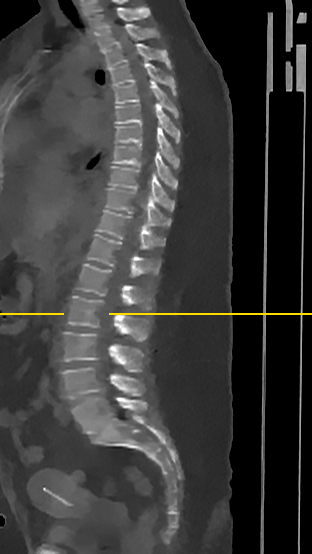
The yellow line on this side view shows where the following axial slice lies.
The line crosses the L2 vertebral body.
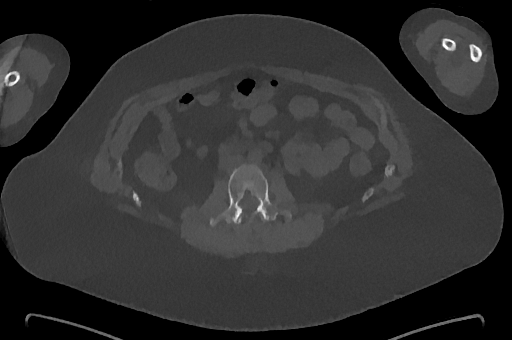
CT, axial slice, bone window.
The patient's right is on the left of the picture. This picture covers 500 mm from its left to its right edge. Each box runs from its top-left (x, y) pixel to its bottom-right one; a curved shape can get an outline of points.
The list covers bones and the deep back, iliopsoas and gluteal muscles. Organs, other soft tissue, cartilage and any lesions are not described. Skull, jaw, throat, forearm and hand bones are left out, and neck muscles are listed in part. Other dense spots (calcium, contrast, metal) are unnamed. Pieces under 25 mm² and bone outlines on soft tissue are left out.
L2 vertebra at outline (242, 164) (254, 166) (263, 174) (268, 183) (269, 202) (291, 212) (289, 219) (283, 214) (278, 214) (275, 219) (265, 219) (260, 211) (252, 214) (261, 201) (254, 194) (245, 193) (237, 205) (246, 214) (239, 214) (231, 222) (221, 219) (210, 225) (210, 220) (223, 214) (230, 205) (229, 178). The left 10th rib is at (385, 164) to (394, 177). The left 11th rib is at (363, 189) to (373, 201). Right 10th rib: (117, 159) to (122, 172). Right 11th rib at (134, 193) to (140, 206). Left deep back muscles at (260, 215) to (319, 251). Right deep back muscles at (186, 224) to (250, 255). Left psoas at (268, 172) to (293, 204). Right psoas: (206, 179) to (225, 212).